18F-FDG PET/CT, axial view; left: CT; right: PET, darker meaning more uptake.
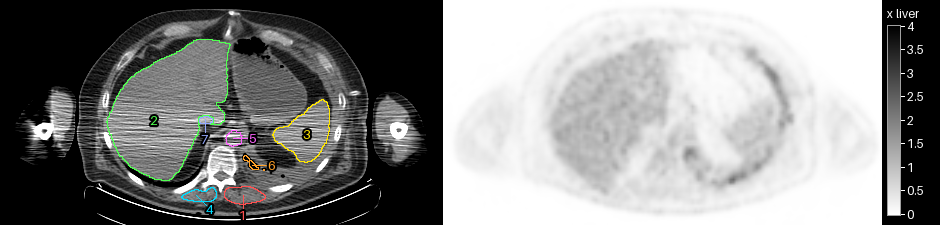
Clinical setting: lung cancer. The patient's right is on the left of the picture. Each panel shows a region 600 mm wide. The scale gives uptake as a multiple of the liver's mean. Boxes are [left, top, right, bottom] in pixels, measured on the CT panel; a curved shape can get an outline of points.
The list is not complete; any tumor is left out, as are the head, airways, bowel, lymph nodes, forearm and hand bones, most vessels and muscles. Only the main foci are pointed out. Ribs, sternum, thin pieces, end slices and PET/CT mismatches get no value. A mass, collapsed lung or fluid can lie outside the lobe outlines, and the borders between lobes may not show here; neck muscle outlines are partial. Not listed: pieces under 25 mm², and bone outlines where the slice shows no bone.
Level of the lung bases and upper abdomen.
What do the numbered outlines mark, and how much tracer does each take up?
1: left paraspinal muscles, about 0.4 x liver
2: liver, here 1.0 times the whole liver's mean
3: spleen, about 0.8 x liver
4: right paraspinal muscles, about 0.5 x liver
5: aorta, about 0.8 x liver
6: lower lobe of the left lung
7: IVC
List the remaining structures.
Lower lobe of the right lung: [173, 179, 190, 185] and [154, 182, 164, 185]
Stomach with its contents: [229, 36, 306, 124]; about 0.2 x liver
Left humerus: [390, 122, 407, 138]; about 0.3 x liver
Right humerus: [33, 122, 54, 139]
Vertebra: [202, 147, 235, 191]; about 0.8 x liver
Right ribs: [118, 55, 128, 67] and [103, 91, 107, 106] and [103, 132, 110, 147] and [127, 172, 142, 184] and outline 203,172 205,174 190,188 182,192 173,191 190,183
Left ribs: [339, 94, 344, 107] and [335, 126, 340, 140] and [317, 158, 328, 171] and [271, 184, 292, 191]
There is increased uptake at [241, 151, 252, 159] (up to 1.9 x liver).